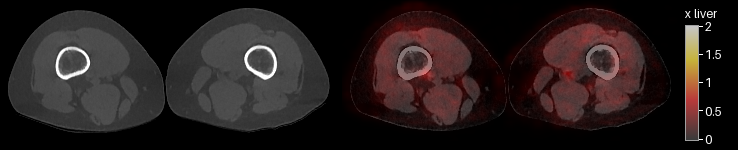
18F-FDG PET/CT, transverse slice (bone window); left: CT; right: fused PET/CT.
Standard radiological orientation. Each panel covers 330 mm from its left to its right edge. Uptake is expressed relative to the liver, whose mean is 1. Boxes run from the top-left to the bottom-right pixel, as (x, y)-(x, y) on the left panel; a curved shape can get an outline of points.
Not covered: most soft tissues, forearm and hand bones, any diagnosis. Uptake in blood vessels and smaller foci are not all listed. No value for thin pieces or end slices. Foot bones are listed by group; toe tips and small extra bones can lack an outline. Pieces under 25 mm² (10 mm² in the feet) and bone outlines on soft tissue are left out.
Thighs.
[{"structure": "left femur", "location": "(243, 44)-(276, 80)", "uptake": "mean uptake 0.1 times the liver's"}, {"structure": "right femur", "location": "(55, 46)-(90, 78)", "uptake": "mean uptake 0.1 times the liver's"}]